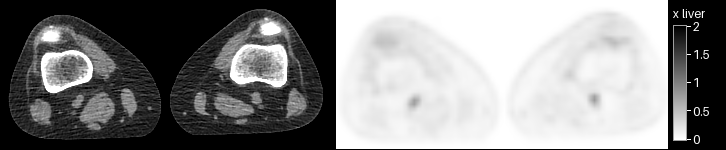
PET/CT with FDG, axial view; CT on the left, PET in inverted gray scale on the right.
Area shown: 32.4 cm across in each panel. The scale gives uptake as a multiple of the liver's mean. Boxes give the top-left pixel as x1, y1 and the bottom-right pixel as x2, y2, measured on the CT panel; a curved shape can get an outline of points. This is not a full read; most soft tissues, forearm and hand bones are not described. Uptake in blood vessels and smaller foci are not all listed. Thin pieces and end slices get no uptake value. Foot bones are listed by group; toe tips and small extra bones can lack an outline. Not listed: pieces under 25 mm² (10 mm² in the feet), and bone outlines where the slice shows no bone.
Knee region.
Left femur x1=230 y1=44 x2=287 y2=86: mean uptake 0.1 times the liver's. Right femur x1=41 y1=50 x2=92 y2=92: mean uptake 0.1 times the liver's. Left patella at x1=259 y1=19 x2=281 y2=34. Right patella at x1=40 y1=26 x2=62 y2=41.